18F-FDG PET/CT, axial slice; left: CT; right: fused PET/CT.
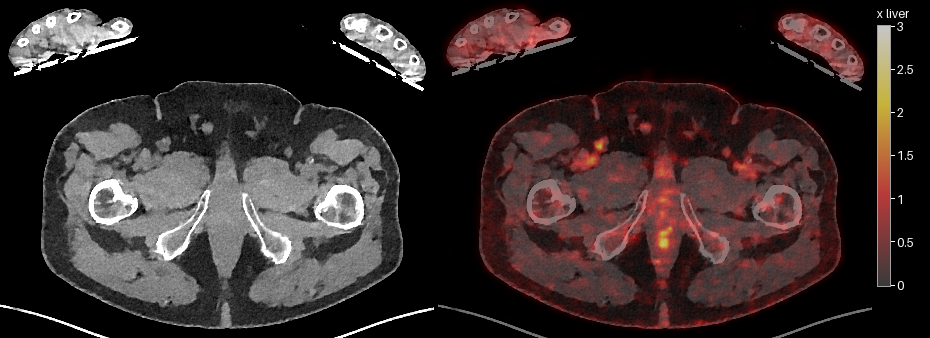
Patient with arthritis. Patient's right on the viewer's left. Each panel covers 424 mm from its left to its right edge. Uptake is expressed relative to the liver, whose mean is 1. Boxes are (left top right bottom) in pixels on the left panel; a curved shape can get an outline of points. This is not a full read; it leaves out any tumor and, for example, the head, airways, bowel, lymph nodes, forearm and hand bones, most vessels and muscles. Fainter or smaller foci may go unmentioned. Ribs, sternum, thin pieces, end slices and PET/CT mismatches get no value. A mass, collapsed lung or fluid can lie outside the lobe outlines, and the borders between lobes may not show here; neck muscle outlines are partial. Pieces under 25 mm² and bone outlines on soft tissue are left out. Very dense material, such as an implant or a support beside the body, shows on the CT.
Pelvic level.
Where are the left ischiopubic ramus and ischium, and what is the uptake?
Outline 242,194 250,198 258,219 267,229 289,240 289,254 283,262 276,263 264,253 245,214; about 0.5 x liver.
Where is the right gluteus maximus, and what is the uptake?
At (72 230 196 301); about 0.2 x liver.
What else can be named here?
Right femur: (89 178 137 223); about 0.4 x liver
Left gluteus maximus: (254 236 377 303); about 0.2 x liver
Left femur: (316 183 363 226); about 0.4 x liver
Right ischiopubic ramus and ischium: outline 205,191 209,192 206,208 191,239 180,254 164,259 156,251 159,237 189,220; about 0.5 x liver